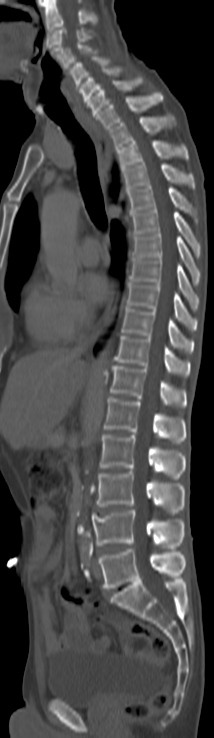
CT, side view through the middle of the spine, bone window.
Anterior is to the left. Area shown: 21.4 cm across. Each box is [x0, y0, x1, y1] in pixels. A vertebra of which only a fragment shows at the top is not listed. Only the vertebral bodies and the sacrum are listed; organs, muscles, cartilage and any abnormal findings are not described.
Vertebral bodies, top to bottom:
- C2: [45, 0, 63, 32] (cut by the top edge)
- C3: [47, 32, 61, 45]
- C4: [54, 49, 72, 65]
- C5: [71, 65, 85, 79]
- C6: [80, 80, 95, 97]
- C7: [89, 94, 105, 110]
- T1: [100, 109, 116, 125]
- T2: [111, 126, 129, 145]
- T3: [118, 145, 141, 164]
- T4: [125, 165, 148, 188]
- T5: [128, 189, 153, 209]
- T6: [134, 211, 158, 233]
- T7: [134, 235, 161, 257]
- T8: [132, 261, 161, 281]
- T9: [128, 285, 158, 308]
- T10: [123, 310, 153, 332]
- T11: [118, 336, 149, 363]
- T12: [111, 366, 145, 395]
- L1: [106, 399, 139, 428]
- L2: [101, 435, 133, 467]
- L3: [98, 474, 133, 505]
- L4: [93, 510, 134, 543]
- L5: [101, 550, 137, 587]
- Sacrum and coccyx: [109, 576, 192, 725]